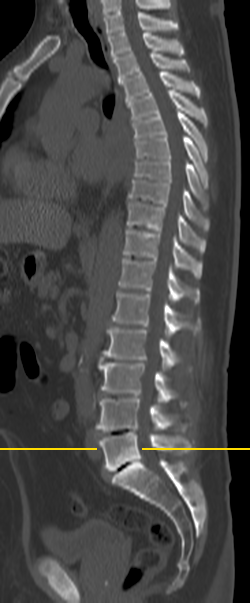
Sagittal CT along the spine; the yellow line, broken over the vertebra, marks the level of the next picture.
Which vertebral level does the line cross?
The line crosses the L5 vertebral body.
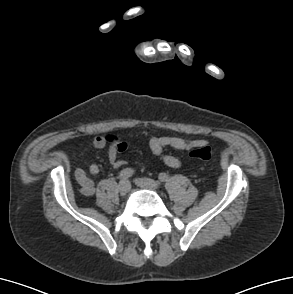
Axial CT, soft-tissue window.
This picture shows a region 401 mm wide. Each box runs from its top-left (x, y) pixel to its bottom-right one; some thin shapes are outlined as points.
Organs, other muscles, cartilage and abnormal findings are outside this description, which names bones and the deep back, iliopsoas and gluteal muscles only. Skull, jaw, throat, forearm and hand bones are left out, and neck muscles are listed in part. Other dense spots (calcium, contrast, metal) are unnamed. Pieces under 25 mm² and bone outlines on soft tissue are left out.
[{"structure": "L5 vertebra", "location": "(116, 189) to (172, 222) and outline (157, 220) (169, 230) (159, 231) (154, 235) (149, 241) (151, 251) (146, 254) (144, 240) (136, 230) (129, 229) (128, 224) (139, 221) (141, 227) (148, 229) (152, 222)"}, {"structure": "left ilium", "location": "outline (231, 164) (239, 167) (241, 175) (245, 178) (245, 192) (209, 219) (196, 232) (187, 249) (183, 250) (180, 240) (188, 224) (211, 210) (224, 197) (228, 182) (228, 167)"}, {"structure": "right ilium", "location": "outline (58, 166) (63, 169) (65, 192) (69, 204) (81, 215) (99, 222) (109, 231) (115, 243) (113, 253) (110, 253) (97, 232) (73, 217) (58, 203) (54, 195) (54, 183) (50, 176) (50, 173)"}, {"structure": "sacrum", "location": "(174, 219) to (183, 229) and (116, 226) to (119, 230)"}, {"structure": "left deep back muscles", "location": "(154, 235) to (179, 264)"}, {"structure": "right deep back muscles", "location": "(117, 233) to (143, 264)"}, {"structure": "left gluteus medius", "location": "(192, 195) to (246, 247)"}, {"structure": "right gluteus medius", "location": "outline (47, 200) (53, 201) (65, 214) (97, 235) (103, 247) (100, 249) (83, 242) (54, 225) (44, 213) (44, 204)"}, {"structure": "left psoas", "location": "(163, 176) to (195, 208)"}, {"structure": "left iliacus", "location": "outline (224, 171) (227, 182) (221, 200) (199, 216) (190, 219) (189, 211) (207, 194) (214, 191)"}, {"structure": "right psoas", "location": "(96, 180) to (119, 210)"}, {"structure": "right iliacus", "location": "(79, 208) to (103, 220) and (67, 186) to (72, 199)"}]